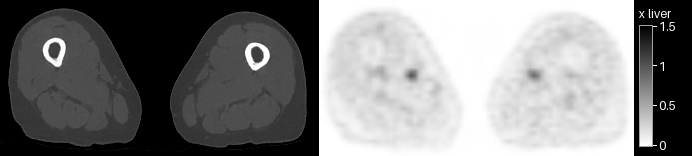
PET/CT with FDG, axial view (bone window); left: CT; right: PET, darker meaning more uptake.
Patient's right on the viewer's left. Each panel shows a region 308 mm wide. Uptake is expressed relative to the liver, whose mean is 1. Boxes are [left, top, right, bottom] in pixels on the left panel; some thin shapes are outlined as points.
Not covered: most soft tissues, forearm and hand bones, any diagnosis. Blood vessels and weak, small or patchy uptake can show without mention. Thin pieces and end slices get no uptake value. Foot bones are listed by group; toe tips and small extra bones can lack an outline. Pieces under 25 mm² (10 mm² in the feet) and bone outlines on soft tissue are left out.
Thigh level.
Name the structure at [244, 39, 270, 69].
Left femur, about 0.1 x liver.
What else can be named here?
Right femur: [42, 35, 65, 66]; about 0.1 x liver